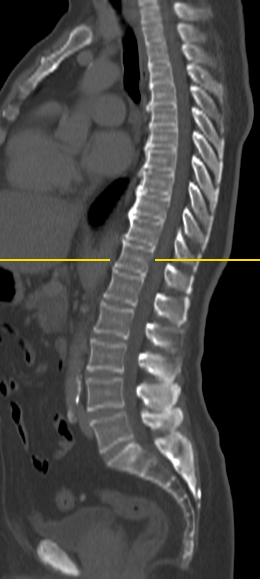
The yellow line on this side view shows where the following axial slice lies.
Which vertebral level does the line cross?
The slice is at T12.
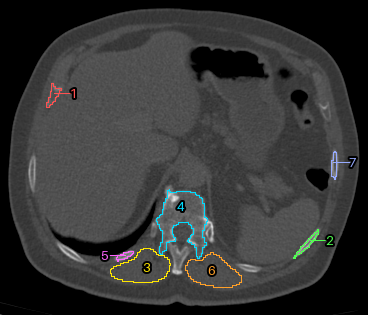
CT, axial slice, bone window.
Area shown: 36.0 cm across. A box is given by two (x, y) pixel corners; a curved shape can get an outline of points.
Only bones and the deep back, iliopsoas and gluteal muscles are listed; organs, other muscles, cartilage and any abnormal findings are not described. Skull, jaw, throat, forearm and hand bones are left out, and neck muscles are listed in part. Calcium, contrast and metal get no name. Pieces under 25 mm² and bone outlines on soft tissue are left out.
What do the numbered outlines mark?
1: right 8th rib
2: left 10th rib
3: right deep back muscles
4: T12 vertebra
5: right 11th rib
6: left deep back muscles
7: left 9th rib
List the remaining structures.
Part of T11: (167, 243)-(190, 274)
Left 8th rib: (319, 103)-(330, 119)
Left 11th rib: (236, 263)-(259, 271)
Left 12th rib: (206, 228)-(213, 241)
Right 9th rib: (28, 155)-(35, 193)
Right 10th rib: (57, 242)-(85, 262)
Right 12th rib: (152, 223)-(156, 234)